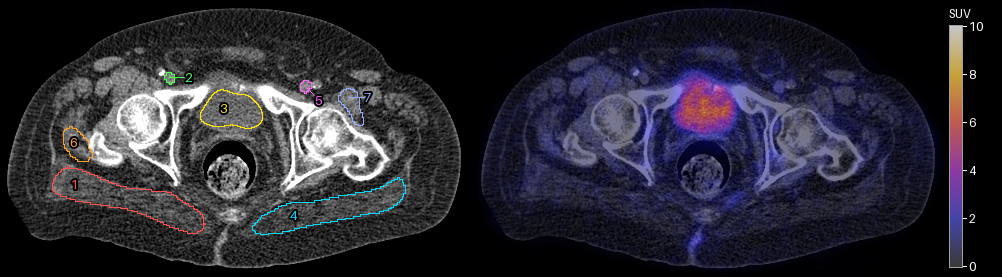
FDG PET/CT, transverse slice; left: CT; right: fused PET/CT.
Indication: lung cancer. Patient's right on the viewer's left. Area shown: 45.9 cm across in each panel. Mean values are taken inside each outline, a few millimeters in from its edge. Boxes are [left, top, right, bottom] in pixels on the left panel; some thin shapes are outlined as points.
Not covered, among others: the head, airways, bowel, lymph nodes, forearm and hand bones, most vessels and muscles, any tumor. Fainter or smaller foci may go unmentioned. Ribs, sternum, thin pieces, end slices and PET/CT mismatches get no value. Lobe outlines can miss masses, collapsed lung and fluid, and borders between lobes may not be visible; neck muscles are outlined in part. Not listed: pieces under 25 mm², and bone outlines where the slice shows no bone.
The slice passes through the pelvis.
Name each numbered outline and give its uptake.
1: right gluteus maximus, SUVmean about 0.5
2: right femoral vein
3: urinary bladder, peak SUV 6.9 in this picture
4: left gluteus maximus, SUVmean about 0.4
5: left femoral vein
6: right gluteus medius, SUVmean about 1.0
7: left iliopsoas, SUVmean about 0.7
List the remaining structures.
Left femoral artery: [312, 80, 320, 88]
Right femoral artery: [157, 66, 163, 74]
Right iliopsoas: [112, 68, 149, 88]; SUVmean about 0.9
Left hip bone: outline 241,85 269,85 297,102 316,106 302,118 297,134 309,148 330,157 331,164 309,174 283,193 281,183 292,162 289,123 282,114 270,111 253,91 241,90; SUVmean about 1.1
Right hip bone around the acetabulum: outline 203,85 211,86 208,94 199,104 187,108 177,123 173,157 179,176 175,184 163,168 135,153 130,142 133,138 137,140 151,135 160,127 163,112 167,114 166,109 161,110 150,96 155,91 185,91; SUVmean about 0.9
Coccyx or lowest sacrum: [226, 209, 237, 221]
Left femur: [303, 107, 388, 180]; SUVmean about 0.5
Right femur: [113, 93, 165, 142] and [89, 131, 122, 165]; SUVmean about 0.5